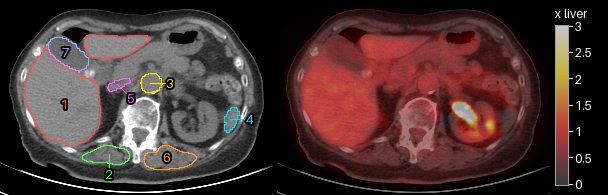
FDG PET/CT, axial view; CT on the left, PET fused with CT on the right.
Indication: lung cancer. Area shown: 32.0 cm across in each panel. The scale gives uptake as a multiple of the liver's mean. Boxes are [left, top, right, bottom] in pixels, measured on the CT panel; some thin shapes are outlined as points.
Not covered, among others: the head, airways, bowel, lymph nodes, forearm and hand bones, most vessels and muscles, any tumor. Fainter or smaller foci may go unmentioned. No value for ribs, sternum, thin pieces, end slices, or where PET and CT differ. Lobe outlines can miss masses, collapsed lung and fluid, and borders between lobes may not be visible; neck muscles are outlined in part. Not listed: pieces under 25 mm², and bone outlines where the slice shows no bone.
The slice passes through the abdomen.
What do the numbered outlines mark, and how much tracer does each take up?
1: liver, mean uptake on this slice 1.0 times the whole liver's mean
2: right paraspinal muscles, about 0.4 x liver
3: aorta, about 0.9 x liver
4: spleen
5: IVC
6: left paraspinal muscles, about 0.4 x liver
7: gallbladder, about 0.6 x liver
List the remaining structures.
Left kidney: [172, 101, 218, 142]; about 1.1 x liver
Pancreas: [113, 42, 189, 78]; about 0.7 x liver
Stomach with its contents: [160, 29, 203, 54]; about 0.6 x liver
Vertebrae (parts of two levels): [120, 98, 158, 150] and [125, 140, 150, 162]; about 0.7 x liver
Right ribs: [21, 69, 25, 80] and [26, 111, 33, 124] and [97, 137, 109, 142] and [63, 148, 75, 152]
Left ribs: [242, 76, 247, 86] and [241, 107, 246, 120] and [210, 142, 220, 149]
Increased uptake in or close to the left kidney lies at [175, 101, 199, 124] and [210, 122, 214, 127]; brightest of these: peak above the display maximum of 3 x liver.